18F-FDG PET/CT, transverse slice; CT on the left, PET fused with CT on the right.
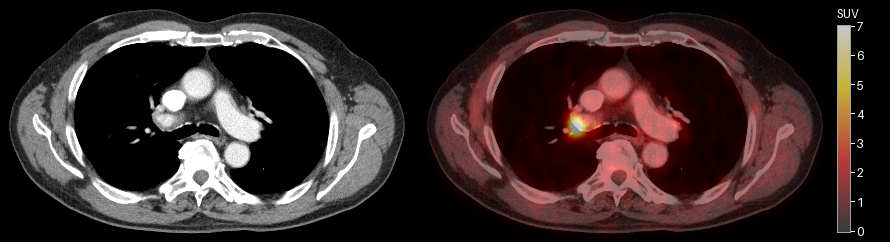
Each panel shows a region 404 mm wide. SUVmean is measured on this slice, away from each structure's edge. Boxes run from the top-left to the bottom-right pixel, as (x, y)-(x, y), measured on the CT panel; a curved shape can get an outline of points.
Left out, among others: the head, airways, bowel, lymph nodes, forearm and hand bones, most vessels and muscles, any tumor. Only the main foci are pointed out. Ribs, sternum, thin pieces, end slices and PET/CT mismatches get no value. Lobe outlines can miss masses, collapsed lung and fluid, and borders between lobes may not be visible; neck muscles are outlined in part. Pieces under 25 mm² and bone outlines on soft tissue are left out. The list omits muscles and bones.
The slice passes through the chest.
[{"structure": "left lower lobe", "location": "(232, 148)-(319, 193)", "uptake": "SUVmean 0.5"}, {"structure": "right lower lobe", "location": "(101, 148)-(178, 190)", "uptake": "SUVmean 0.7"}, {"structure": "left upper lobe", "location": "(212, 43)-(328, 156)", "uptake": "SUVmean 0.5"}, {"structure": "right upper lobe", "location": "(75, 43)-(203, 174)", "uptake": "SUVmean 0.5"}, {"structure": "aorta", "location": "(183, 69)-(211, 97) and (224, 142)-(249, 167)", "uptake": "SUVmean 1.7"}, {"structure": "pulmonary artery", "location": "(213, 89)-(257, 139)", "uptake": "SUVmean 1.9"}]
There is a focus of increased uptake in the chest, right of the midline, next to the right upper lobe (peak above SUV 7, the top of the scale), at (149, 115)-(168, 137).